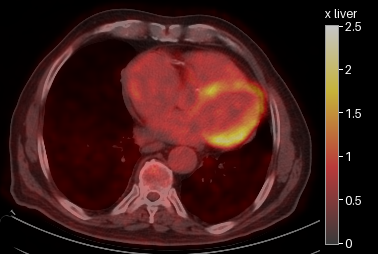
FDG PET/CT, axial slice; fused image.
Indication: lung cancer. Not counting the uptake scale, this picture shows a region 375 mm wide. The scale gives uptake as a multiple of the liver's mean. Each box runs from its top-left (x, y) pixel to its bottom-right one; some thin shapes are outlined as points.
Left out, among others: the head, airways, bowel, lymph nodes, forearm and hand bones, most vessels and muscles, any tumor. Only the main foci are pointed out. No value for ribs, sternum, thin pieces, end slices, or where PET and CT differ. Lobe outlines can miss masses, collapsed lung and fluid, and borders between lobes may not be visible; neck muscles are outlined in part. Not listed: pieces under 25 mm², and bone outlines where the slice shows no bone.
The slice passes through the chest.
| Structure | Location | Uptake |
|---|---|---|
| left lower lobe | (181, 149) to (267, 221) | mean uptake 0.3 times the liver's |
| right lower lobe | (44, 112) to (136, 208) | mean uptake 0.3 times the liver's |
| right middle lobe | (46, 43) to (132, 117) | mean uptake 0.2 times the liver's |
| left upper lobe | (243, 121) to (270, 159) | - |
| myocardium | outline (218, 80) (246, 84) (259, 103) (257, 120) (251, 131) (237, 144) (229, 147) (213, 145) (209, 139) (224, 138) (236, 133) (247, 121) (251, 103) (247, 95) (238, 89) (225, 89) (215, 94) (197, 90) (200, 86) | mean uptake 1.6 times the liver's |
| left atrium | (146, 110) to (209, 143) | mean uptake 0.8 times the liver's |
| right atrium | (122, 53) to (177, 116) | mean uptake 0.7 times the liver's |
| left ventricle | (188, 90) to (250, 138) | mean uptake 0.8 times the liver's |
| right ventricle | (180, 52) to (244, 87) | mean uptake 0.8 times the liver's |
| aorta | (167, 146) to (196, 174) | mean uptake 0.7 times the liver's |
| left deep back muscles | (156, 210) to (187, 230) | mean uptake 0.3 times the liver's |
| right deep back muscles | (114, 209) to (146, 223) | mean uptake 0.4 times the liver's |
| sternum | (156, 29) to (177, 41) | - |
| vertebrae (parts of two levels) | (128, 161) to (172, 211) and (147, 206) to (157, 217) | - |
| right ribs | outline (64, 53) (66, 55) (69, 54) (55, 73) (50, 87) (42, 99) (43, 88) (48, 74) and (38, 139) to (49, 178) and outline (135, 186) (137, 187) (137, 194) (124, 211) (114, 215) (110, 214) and (62, 200) to (90, 219) | - |
| left ribs | (270, 102) to (279, 147) and outline (269, 178) (273, 179) (270, 189) (263, 201) (254, 210) (254, 202) and (168, 189) to (187, 218) and (206, 222) to (232, 233) | - |